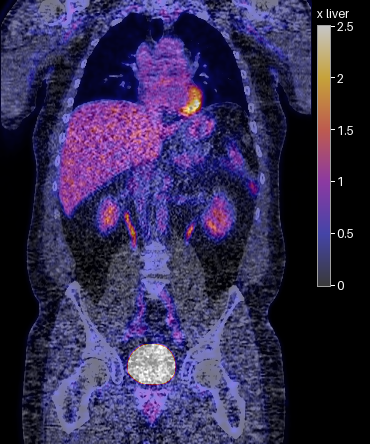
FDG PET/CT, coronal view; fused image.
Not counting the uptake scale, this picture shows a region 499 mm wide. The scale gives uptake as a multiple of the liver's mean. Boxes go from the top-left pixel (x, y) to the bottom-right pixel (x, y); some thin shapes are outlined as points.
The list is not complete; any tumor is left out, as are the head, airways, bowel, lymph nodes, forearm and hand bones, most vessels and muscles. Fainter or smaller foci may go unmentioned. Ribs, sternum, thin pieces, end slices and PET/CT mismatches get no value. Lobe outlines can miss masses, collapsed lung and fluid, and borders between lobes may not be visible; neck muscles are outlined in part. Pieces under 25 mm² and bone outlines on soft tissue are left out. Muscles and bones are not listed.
The plane lies in the middle of the trunk.
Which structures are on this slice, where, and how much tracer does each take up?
[{"structure": "left adrenal", "location": "(178, 179) to (187, 184)"}, {"structure": "bladder", "location": "(134, 365) to (167, 380)", "uptake": "peak above the display maximum of 2.5 x liver"}, {"structure": "left kidney", "location": "(202, 186) to (235, 235)", "uptake": "about 0.9 x liver"}, {"structure": "right kidney", "location": "(95, 196) to (118, 231)", "uptake": "about 1.1 x liver"}, {"structure": "liver", "location": "(57, 101) to (179, 216)", "uptake": "mean uptake on this slice 1.0 times the whole liver's mean"}, {"structure": "lower lobe of the left lung", "location": "outline (238, 92) (243, 92) (248, 113) (245, 112) (242, 106) (231, 102) (199, 107) (201, 104) (211, 103) (226, 95) (234, 95)"}, {"structure": "lower lobe of the right lung", "location": "(86, 97) to (111, 102) and (118, 100) to (135, 103) and (73, 103) to (84, 109)"}, {"structure": "middle lobe of the right lung", "location": "(74, 72) to (137, 105)", "uptake": "about 0.2 x liver"}, {"structure": "upper lobe of the left lung", "location": "(175, 15) to (243, 103)", "uptake": "about 0.2 x liver"}, {"structure": "upper lobe of the right lung", "location": "(84, 15) to (146, 72)", "uptake": "about 0.2 x liver"}, {"structure": "pancreas", "location": "(175, 144) to (211, 168)", "uptake": "about 0.6 x liver"}, {"structure": "spleen", "location": "(243, 135) to (249, 146)"}, {"structure": "stomach with its contents", "location": "(178, 116) to (212, 146)", "uptake": "about 0.7 x liver"}, {"structure": "heart muscle", "location": "(175, 91) to (199, 113)", "uptake": "about 1.9 x liver"}, {"structure": "left atrium", "location": "(148, 75) to (187, 106)", "uptake": "about 0.9 x liver"}, {"structure": "right atrium", "location": "(141, 91) to (156, 106)", "uptake": "about 0.9 x liver"}, {"structure": "left ventricle", "location": "(180, 98) to (187, 106)"}, {"structure": "aorta", "location": "(155, 176) to (167, 229) and (156, 42) to (182, 55)", "uptake": "about 0.7 x liver"}, {"structure": "left iliac artery", "location": "(173, 321) to (176, 327)"}, {"structure": "right iliac artery", "location": "(133, 312) to (140, 321) and (124, 327) to (128, 332)"}, {"structure": "left iliac vein", "location": "(172, 327) to (182, 348) and (161, 290) to (171, 313)", "uptake": "about 0.7 x liver"}, {"structure": "right iliac vein", "location": "(136, 286) to (143, 305) and (122, 331) to (129, 342)"}, {"structure": "IVC", "location": "(133, 169) to (148, 228) and (144, 106) to (160, 119)", "uptake": "about 0.7 x liver"}, {"structure": "pulmonary artery", "location": "(150, 56) to (187, 71)", "uptake": "about 0.8 x liver"}]
On PET there is increased uptake at (127, 344) to (173, 383), in or next to the bladder (peak above the display maximum of 2.5 x liver). The bladder's area of uptake on PET is larger than its outline on the CT.